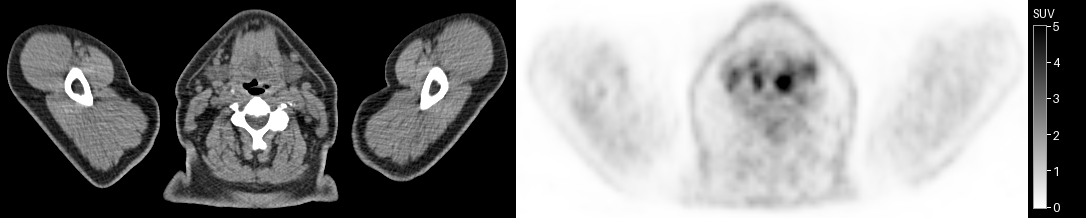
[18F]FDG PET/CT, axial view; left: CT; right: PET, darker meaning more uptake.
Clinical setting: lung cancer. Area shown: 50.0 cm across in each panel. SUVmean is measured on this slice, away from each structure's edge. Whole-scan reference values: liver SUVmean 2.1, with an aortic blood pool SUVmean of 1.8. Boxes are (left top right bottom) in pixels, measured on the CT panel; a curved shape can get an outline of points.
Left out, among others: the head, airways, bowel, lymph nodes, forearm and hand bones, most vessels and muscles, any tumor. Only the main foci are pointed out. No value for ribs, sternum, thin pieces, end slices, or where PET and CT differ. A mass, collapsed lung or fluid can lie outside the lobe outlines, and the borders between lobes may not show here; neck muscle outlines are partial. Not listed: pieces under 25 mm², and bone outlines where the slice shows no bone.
Level of the middle cervical spine.
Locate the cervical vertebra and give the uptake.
Outline 254,98 266,103 269,111 259,115 245,113 243,119 251,128 261,129 271,113 281,117 286,114 288,118 282,129 270,127 260,137 265,146 255,149 252,135 233,122 235,111 231,107 236,103 241,112 and (277 104 285 111); SUVmean about 1.8.
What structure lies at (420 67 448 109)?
Left humerus, SUVmean about 0.8.
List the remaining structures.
Right humerus: (65 68 92 106); SUVmean about 0.9
There is a focus of increased uptake in the middle of the neck, left of the midline, in front of the spine (peak over SUV 5, where the scale ends), at (257 64 283 93). There is a focus of increased uptake in the middle of the neck, right of the midline, in front of the spine (peak SUV 4.5 in this picture), at (236 70 246 90). Focal uptake in the middle of the neck, left of the midline, in front of the spine, at (284 64 298 75): peak SUV 3.7 in this picture. Focal uptake in the middle of the neck, far right of the midline, at (213 70 222 89): peak SUV 3.7 in this picture. Focal uptake in the middle of the neck, right of the midline, in front of the spine, at (233 61 241 69): peak SUV 3.5 in this picture.